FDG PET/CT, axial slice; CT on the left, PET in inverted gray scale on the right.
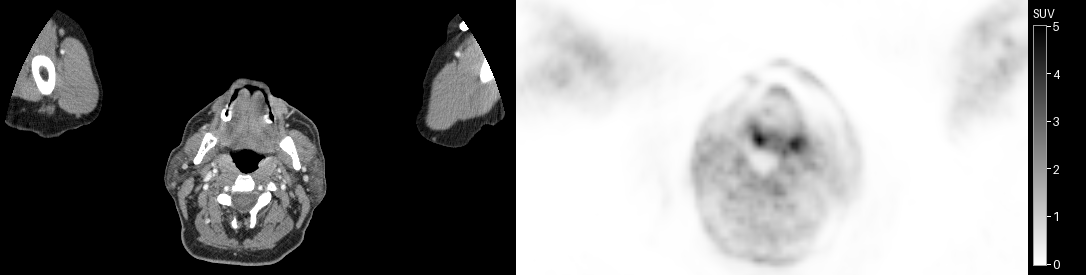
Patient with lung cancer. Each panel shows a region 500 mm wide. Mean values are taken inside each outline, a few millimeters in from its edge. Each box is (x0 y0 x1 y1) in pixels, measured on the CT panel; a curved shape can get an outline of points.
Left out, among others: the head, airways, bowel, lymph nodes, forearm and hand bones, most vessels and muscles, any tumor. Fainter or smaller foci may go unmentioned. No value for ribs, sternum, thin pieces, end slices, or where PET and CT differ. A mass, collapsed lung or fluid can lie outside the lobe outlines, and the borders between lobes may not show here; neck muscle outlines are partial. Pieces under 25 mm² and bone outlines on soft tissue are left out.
Level of the upper cervical spine.
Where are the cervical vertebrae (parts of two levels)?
At (235 175 254 191) and outline 269,183 273,183 276,188 270,191 270,201 256,212 256,219 253,227 251,227 251,214 249,211 257,204 258,198 268,191 and (218 194 230 204) and (232 217 236 227).
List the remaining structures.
Right humerus: (32 54 54 93); SUVmean 1.1
A focus of increased uptake lies at the level of the upper neck, near the midline, in front of the spine, at (237 128 252 145); peak above SUV 5, the top of the scale. A focus of increased uptake lies at the level of the upper neck, left of the midline, in front of the spine, at (271 137 288 151); peak SUV 4.3 in this picture.